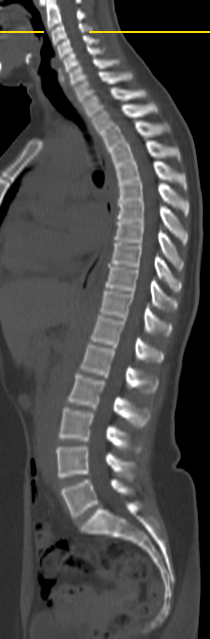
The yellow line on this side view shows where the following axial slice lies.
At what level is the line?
The line runs through the body of C3.
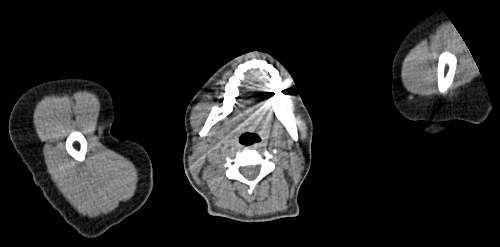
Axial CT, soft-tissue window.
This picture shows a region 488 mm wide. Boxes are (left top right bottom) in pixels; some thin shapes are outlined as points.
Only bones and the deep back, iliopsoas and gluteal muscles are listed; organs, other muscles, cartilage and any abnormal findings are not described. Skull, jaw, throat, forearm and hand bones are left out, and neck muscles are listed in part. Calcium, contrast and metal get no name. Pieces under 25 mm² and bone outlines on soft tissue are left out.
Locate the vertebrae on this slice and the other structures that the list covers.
[{"structure": "C3 vertebra", "location": "(226 151 274 193)"}, {"structure": "left humerus", "location": "(438 51 455 92)"}, {"structure": "right humerus", "location": "(66 131 86 161)"}]